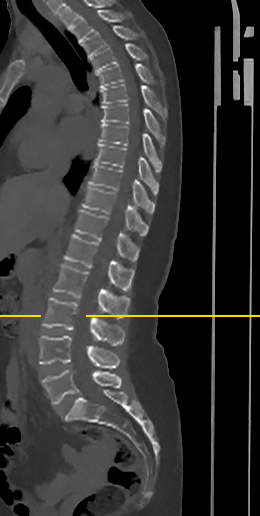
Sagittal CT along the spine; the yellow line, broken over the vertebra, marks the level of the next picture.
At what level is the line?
The line runs through the body of L3.
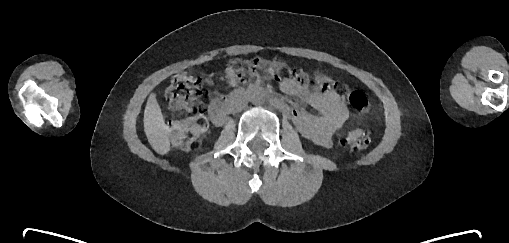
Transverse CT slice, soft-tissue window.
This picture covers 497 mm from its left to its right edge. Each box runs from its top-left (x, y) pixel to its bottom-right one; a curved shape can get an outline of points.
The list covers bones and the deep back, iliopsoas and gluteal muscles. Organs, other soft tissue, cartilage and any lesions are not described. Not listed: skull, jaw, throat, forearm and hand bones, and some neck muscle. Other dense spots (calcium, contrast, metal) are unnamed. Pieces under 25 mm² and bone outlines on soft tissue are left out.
Structures:
- Part of L2: (249, 176) to (261, 191) and (244, 158) to (251, 166)
- L3 vertebra: outline (252, 109) (274, 113) (278, 119) (281, 148) (303, 160) (284, 158) (273, 164) (270, 155) (264, 155) (270, 142) (260, 135) (245, 142) (254, 155) (242, 155) (238, 166) (229, 154) (215, 157) (215, 153) (236, 140) (239, 118)
- Right humerus: (18, 79) to (62, 125)
- Left deep back muscles: (265, 162) to (319, 204)
- Right deep back muscles: (195, 160) to (248, 203)
- Left psoas: (283, 120) to (300, 150)
- Right psoas: (220, 120) to (233, 144)